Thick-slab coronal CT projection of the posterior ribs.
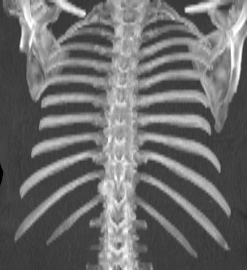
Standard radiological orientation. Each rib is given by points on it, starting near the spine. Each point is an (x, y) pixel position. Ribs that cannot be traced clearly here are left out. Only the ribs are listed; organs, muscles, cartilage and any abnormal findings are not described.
Right 1st rib: (99, 10)
Left 1st rib: (158, 7)
Right 2nd rib: (100, 19)
Left 2nd rib: (158, 17)
Right 3rd rib: (99, 31) (58, 40)
Left 3rd rib: (158, 31) (179, 27) (200, 35)
Right 4th rib: (98, 49) (77, 45)
Left 4th rib: (156, 47) (178, 40)
Right 5th rib: (96, 65) (75, 61)
Left 5th rib: (155, 62) (176, 56)
Right 6th rib: (94, 80) (73, 78)
Left 6th rib: (152, 80) (174, 74) (194, 76)
Right 7th rib: (92, 98) (71, 96) (50, 100)
Left 7th rib: (150, 98) (172, 95) (192, 95)
Right 8th rib: (91, 118) (70, 119) (49, 120)
Left 8th rib: (149, 118) (170, 119) (191, 121)
Right 9th rib: (91, 136) (70, 139) (49, 145)
Left 9th rib: (149, 136) (170, 140) (191, 147)
Right 10th rib: (91, 154) (70, 159) (49, 169)
Left 10th rib: (149, 155) (170, 163) (190, 173)
Right 11th rib: (90, 176) (69, 186) (48, 202)
Left 11th rib: (149, 179) (169, 190) (189, 207)
Right 12th rib: (89, 205) (68, 221) (48, 241)
Left 12th rib: (148, 208) (168, 226) (189, 248)